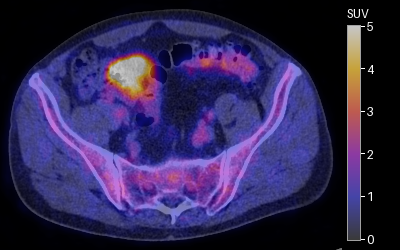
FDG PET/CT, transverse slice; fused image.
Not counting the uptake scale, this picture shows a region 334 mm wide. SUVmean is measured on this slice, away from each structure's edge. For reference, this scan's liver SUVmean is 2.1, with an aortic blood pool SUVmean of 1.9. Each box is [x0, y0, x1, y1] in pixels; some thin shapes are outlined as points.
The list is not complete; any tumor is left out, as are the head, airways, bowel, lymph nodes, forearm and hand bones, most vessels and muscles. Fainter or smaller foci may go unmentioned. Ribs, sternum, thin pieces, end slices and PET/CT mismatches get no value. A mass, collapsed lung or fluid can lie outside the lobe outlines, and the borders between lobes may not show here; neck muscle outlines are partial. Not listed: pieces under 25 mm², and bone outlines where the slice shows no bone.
The slice passes through the pelvis.
Anatomy and uptake:
- Left iliac artery: [208, 109, 214, 119]
- Right iliac artery: [106, 92, 114, 100]
- Left iliac vein: [197, 124, 214, 140]; mean SUV 1.6, below the liver
- Right iliac vein: [115, 104, 128, 122]
- Left paraspinal muscles: [181, 211, 205, 227]; mean SUV 1.0
- Right paraspinal muscles: [135, 211, 167, 227]; mean SUV 0.8
- Left gluteus maximus: outline 297,167 305,167 307,177 296,190 257,203 230,219 218,219 246,192; mean SUV 0.8
- Right gluteus maximus: [31, 174, 124, 225]; mean SUV 0.7
- Left gluteus medius: outline 305,92 313,98 313,150 305,159 295,160 242,187 243,177 251,164 288,130; mean SUV 0.8
- Right gluteus medius: outline 21,106 28,107 40,133 54,150 84,167 94,183 83,185 68,177 41,173 26,162 18,128 18,109; mean SUV 0.8
- Left gluteus minimus: outline 297,78 302,81 304,93 291,122 281,136 260,150 263,141 282,120 289,89; mean SUV 0.9
- Right gluteus minimus: outline 31,94 36,95 48,125 79,155 80,162 64,154 40,130 29,110 28,97; mean SUV 1.0
- Left iliopsoas muscle: [214, 66, 284, 142]; mean SUV 0.7
- Right iliopsoas muscle: [52, 86, 117, 143]; mean SUV 0.8
- Left iliac bone: outline 289,63 293,63 301,73 288,89 281,120 254,149 233,197 224,207 209,214 208,211 214,211 212,206 223,191 223,186 220,186 225,166 223,154 229,147 245,140 268,117 275,91; mean SUV 1.7
- Right iliac bone: outline 37,72 53,94 63,120 81,137 113,155 119,180 120,208 106,196 85,158 52,128 40,95 29,85 32,75; mean SUV 1.6
- Sacrum: [115, 155, 224, 223]; mean SUV 1.7
Further areas of uptake in the abdomen or pelvis: [109, 56, 148, 91]; peak above the display maximum of SUV 5.